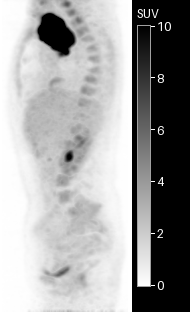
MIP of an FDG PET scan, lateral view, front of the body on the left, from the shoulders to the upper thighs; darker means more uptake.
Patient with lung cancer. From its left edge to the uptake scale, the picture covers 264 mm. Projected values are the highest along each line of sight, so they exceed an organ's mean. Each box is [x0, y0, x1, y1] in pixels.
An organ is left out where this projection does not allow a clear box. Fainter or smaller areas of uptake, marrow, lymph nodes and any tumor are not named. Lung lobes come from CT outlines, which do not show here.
Visible uptake, head to foot:
- Liver: [19, 85, 103, 156]; around SUV 2.6 as projected
- Bladder: [43, 263, 71, 284]; SUV up to 6.6 here
- Kidney region: [57, 122, 93, 179]; peak above the display maximum of SUV 10
An area of increased uptake lies at the level of the chest, covering [33, 10, 76, 57]; peak above the display maximum of SUV 10. A focus of increased uptake lies at the level of the lower neck, at [37, 0, 44, 6]; SUV up to 4.9 here.